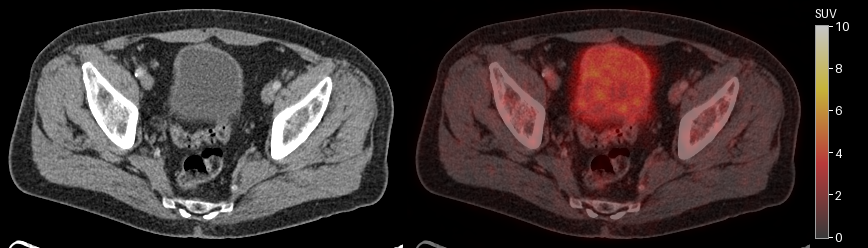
FDG PET/CT, axial slice; left: CT; right: fused PET/CT.
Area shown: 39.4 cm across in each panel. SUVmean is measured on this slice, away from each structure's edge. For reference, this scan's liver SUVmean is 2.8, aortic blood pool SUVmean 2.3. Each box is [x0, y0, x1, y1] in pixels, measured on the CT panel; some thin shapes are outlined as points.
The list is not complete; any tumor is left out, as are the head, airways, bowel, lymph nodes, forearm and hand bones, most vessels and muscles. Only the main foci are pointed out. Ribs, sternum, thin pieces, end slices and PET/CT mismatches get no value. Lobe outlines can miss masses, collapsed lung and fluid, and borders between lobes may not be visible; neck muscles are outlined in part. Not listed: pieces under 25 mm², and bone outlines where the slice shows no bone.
The slice passes through the pelvis.
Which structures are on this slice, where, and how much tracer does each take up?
On this slice:
Urinary bladder: [169, 50, 242, 119]; peak SUV 4.9 in this picture
Left external iliac artery: [273, 80, 281, 88]
Right external iliac artery: [134, 66, 144, 76]
Left external iliac vein: [262, 83, 275, 102]
Right external iliac vein: [140, 74, 153, 88]
Left gluteus maximus: [236, 160, 362, 219]; SUVmean 0.6
Right gluteus maximus: outline 37,137 65,153 105,163 138,177 158,197 161,210 146,212 101,190 48,178 40,172 34,159 34,140; SUVmean 0.6
Left gluteus medius: outline 354,86 366,88 372,99 372,112 362,136 359,158 341,164 291,167 303,154 336,138 347,121 348,100; SUVmean 0.7
Right gluteus medius: [37, 74, 76, 148]; SUVmean 0.8
Left gluteus minimus: outline 342,80 352,83 353,90 344,103 338,124 318,144 302,150 303,143 327,116 334,88; SUVmean 0.8
Right gluteus minimus: outline 68,65 75,66 78,73 82,107 99,126 105,139 86,133 66,112 63,71; SUVmean 0.9
Left iliopsoas: [273, 62, 330, 110]; SUVmean 0.8
Right iliopsoas: [82, 49, 138, 99]; SUVmean 0.8
Left ilium: [271, 77, 332, 158]; SUVmean 1.5
Right ilium: [82, 62, 138, 148]; SUVmean 1.6
Sacrum: [163, 199, 232, 218]; SUVmean 0.8
On PET there is increased uptake at [178, 64, 192, 76], [190, 90, 198, 99] and [212, 105, 219, 111], in or next to the urinary bladder (brightest of these: peak SUV 4.9 in this picture).